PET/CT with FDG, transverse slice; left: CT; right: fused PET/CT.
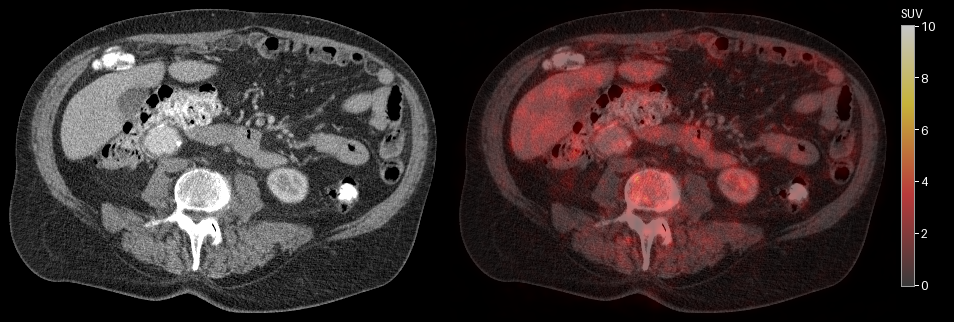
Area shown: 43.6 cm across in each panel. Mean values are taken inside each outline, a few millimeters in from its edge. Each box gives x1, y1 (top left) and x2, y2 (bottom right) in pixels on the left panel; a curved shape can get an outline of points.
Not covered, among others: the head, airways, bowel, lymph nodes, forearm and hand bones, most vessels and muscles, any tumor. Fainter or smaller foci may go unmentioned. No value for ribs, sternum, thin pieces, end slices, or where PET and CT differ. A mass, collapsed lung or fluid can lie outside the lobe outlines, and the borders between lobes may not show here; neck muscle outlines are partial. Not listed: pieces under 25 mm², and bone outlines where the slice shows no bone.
The slice passes through the abdomen.
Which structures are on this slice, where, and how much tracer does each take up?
Structures:
- Gallbladder: x1=117 y1=86 x2=147 y2=118; SUVmean about 1.6
- Left kidney: x1=268 y1=168 x2=307 y2=202; SUVmean about 2.6
- Liver: x1=60 y1=62 x2=164 y2=159 and x1=168 y1=60 x2=216 y2=81; SUVmean about 2.2
- Inferior vena cava: x1=160 y1=157 x2=185 y2=172; SUVmean about 1.2
- Left deep back muscles: x1=205 y1=233 x2=270 y2=278; SUVmean about 1.2
- Right deep back muscles: x1=125 y1=230 x2=190 y2=272; SUVmean about 1.3
- Left psoas: x1=234 y1=174 x2=261 y2=218; SUVmean about 1.0
- Right psoas: x1=145 y1=168 x2=170 y2=207; SUVmean about 0.8
- Vertebrae (parts of two levels): x1=165 y1=169 x2=228 y2=270 and x1=213 y1=222 x2=221 y2=242; SUVmean about 2.8